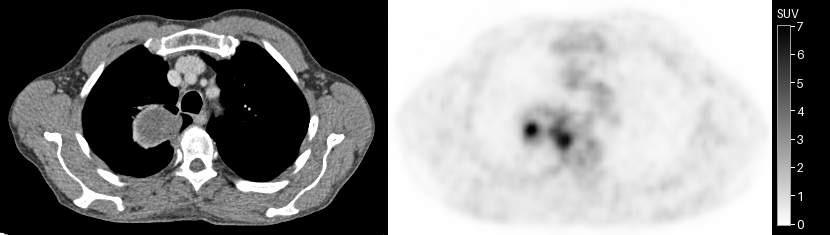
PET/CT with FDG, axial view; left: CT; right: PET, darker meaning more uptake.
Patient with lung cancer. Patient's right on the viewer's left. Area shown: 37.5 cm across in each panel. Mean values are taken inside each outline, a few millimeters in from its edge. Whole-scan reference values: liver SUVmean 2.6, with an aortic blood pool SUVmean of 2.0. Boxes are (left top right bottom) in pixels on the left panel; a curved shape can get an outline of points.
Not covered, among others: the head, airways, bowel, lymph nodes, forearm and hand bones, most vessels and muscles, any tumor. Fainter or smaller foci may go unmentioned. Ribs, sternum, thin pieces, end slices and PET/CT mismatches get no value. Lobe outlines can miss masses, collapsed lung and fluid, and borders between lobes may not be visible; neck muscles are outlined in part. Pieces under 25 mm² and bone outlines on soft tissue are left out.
Chest.
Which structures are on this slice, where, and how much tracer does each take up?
Left lower lobe, (212 136 297 180), SUVmean 0.4, well below the liver. Right lower lobe at (140 154 170 175). The left upper lobe is at (206 42 308 149), SUVmean 0.5, well below the liver. Right upper lobe (83 47 177 175) and (181 114 191 127): SUVmean 0.5, well below the liver. The left deep back muscles are at (201 179 233 203), SUVmean 0.9. Right deep back muscles (158 178 191 201): SUVmean 0.8. Left scapula at outline 331,134 341,134 343,138 328,152 325,169 317,182 295,201 296,212 267,216 269,208 286,206 319,176. Right scapula, outline 45,132 59,134 60,156 69,172 95,193 119,198 121,209 108,199 95,199 85,207 75,202 83,194 82,187 64,169 57,155 57,144 48,140, SUVmean 0.9. Sternum at (161 28 223 52). Vertebra (174 130 216 189): SUVmean 2.2. Right ribs: (81 67 102 97) and (77 134 90 157) and (98 170 123 184). The left ribs are at (264 42 297 83) and (309 116 316 138) and (294 151 308 172) and (235 181 287 192).
There is a focus of increased uptake in the chest, right of the midline, next to the right upper lobe (peak above SUV 7, the top of the scale), at (135 121 152 139). A focus of increased uptake lies in the chest, right of the midline, next to the right upper lobe and the spine, at (160 118 185 151); peak SUV 6.7 in this picture.